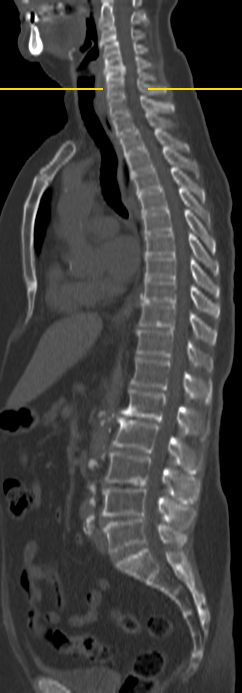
The yellow line on this side view shows where the following axial slice lies.
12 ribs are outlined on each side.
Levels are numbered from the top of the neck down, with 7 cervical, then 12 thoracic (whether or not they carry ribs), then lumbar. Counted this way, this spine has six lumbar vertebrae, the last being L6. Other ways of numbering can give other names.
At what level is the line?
The slice is at C7.
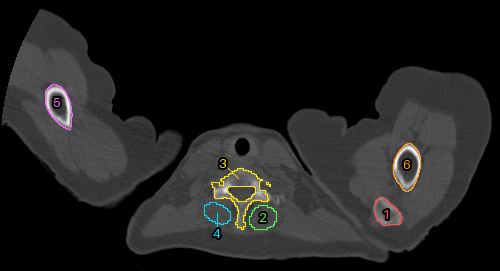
Transverse CT slice, bone window.
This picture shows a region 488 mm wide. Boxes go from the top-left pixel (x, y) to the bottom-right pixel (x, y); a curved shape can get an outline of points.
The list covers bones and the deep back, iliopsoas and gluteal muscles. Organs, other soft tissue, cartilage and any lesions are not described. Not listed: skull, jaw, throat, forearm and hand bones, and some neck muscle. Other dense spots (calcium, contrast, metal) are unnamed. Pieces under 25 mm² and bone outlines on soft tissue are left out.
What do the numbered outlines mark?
1: left scapula
2: left deep back muscles (part)
3: C7 vertebra
4: right deep back muscles (part)
5: right humerus
6: left humerus
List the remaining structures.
Part of T1: (266, 191) to (279, 203)